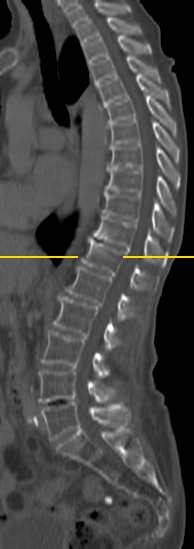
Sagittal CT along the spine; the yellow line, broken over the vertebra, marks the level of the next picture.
Level: T12.
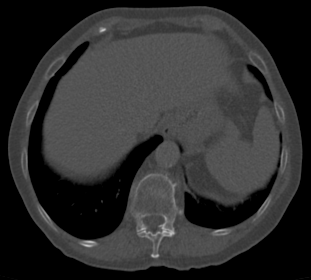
Axial CT, bone window.
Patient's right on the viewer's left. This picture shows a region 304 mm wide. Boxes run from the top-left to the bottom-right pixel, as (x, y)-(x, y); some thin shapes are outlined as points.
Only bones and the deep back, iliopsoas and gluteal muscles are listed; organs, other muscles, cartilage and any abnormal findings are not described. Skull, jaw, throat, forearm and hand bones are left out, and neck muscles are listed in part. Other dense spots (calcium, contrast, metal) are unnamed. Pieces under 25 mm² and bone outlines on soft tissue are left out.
[{"structure": "part of T11", "location": "(138, 231)-(171, 256)"}, {"structure": "T12 vertebra", "location": "(131, 171)-(177, 235)"}, {"structure": "left 7th rib", "location": "(249, 51)-(265, 72)"}, {"structure": "left 8th rib", "location": "(274, 102)-(284, 119)"}, {"structure": "left 9th rib", "location": "(281, 146)-(287, 172)"}, {"structure": "left 10th rib", "location": "(255, 196)-(270, 218)"}, {"structure": "left 11th rib", "location": "(212, 228)-(231, 235)"}, {"structure": "right 7th rib", "location": "(46, 57)-(65, 76)"}, {"structure": "right 8th rib", "location": "(26, 100)-(37, 122)"}, {"structure": "right 9th rib", "location": "(21, 148)-(26, 176)"}, {"structure": "right 10th rib", "location": "(37, 203)-(56, 230)"}, {"structure": "right 11th rib", "location": "(78, 240)-(96, 245)"}, {"structure": "left deep back muscles", "location": "(161, 230)-(220, 255)"}, {"structure": "right deep back muscles", "location": "(100, 233)-(150, 256)"}]